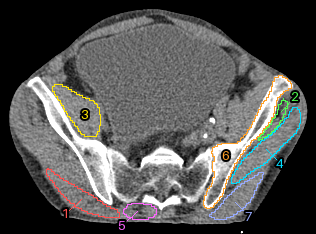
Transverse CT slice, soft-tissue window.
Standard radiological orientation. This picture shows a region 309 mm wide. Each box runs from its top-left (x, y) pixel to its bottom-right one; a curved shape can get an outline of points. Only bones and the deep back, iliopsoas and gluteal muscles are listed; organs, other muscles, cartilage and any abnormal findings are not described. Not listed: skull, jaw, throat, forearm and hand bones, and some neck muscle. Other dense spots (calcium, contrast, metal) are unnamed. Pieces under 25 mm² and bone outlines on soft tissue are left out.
Pelvis.
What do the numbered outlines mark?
1: right gluteus maximus
2: left gluteus minimus
3: right iliopsoas
4: left gluteus medius
5: right deep back muscles
6: left ilium
7: left gluteus maximus
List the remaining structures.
Right ilium: outline (35, 77) (48, 87) (71, 125) (83, 137) (105, 146) (111, 203) (104, 202) (95, 193) (80, 158) (55, 130) (43, 101) (27, 85)
Sacrum: (107, 147) to (211, 202) and (143, 195) to (179, 208)
Left deep back muscles: (167, 208) to (190, 217)
Right gluteus medius: outline (17, 111) (23, 112) (44, 138) (79, 163) (85, 182) (64, 179) (24, 145) (15, 131) (14, 114)
Right gluteus minimus: outline (29, 94) (39, 101) (43, 116) (62, 137) (65, 145) (38, 131) (27, 110) (26, 98)
Left iliopsoas: (214, 80) to (270, 140)